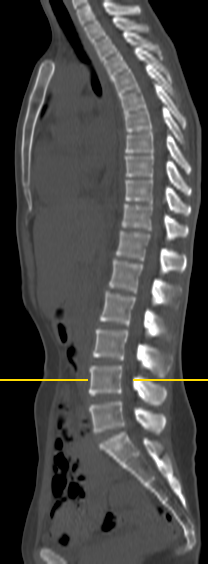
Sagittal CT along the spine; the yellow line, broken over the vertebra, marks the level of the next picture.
The slice is at L4.
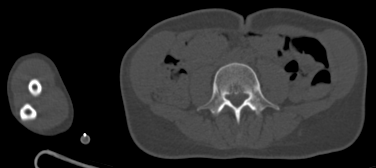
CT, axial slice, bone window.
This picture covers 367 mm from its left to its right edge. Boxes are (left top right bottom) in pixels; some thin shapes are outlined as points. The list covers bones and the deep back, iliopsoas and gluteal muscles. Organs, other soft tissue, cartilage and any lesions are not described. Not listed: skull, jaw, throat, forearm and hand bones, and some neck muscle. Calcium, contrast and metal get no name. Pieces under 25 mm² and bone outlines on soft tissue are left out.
| Structure | Location |
|---|---|
| L4 vertebra | (198 63 278 123) |
| left deep back muscles | (244 111 296 146) |
| right deep back muscles | (180 114 236 147) |
| left psoas | (258 61 286 101) |
| right psoas | (189 67 211 103) |